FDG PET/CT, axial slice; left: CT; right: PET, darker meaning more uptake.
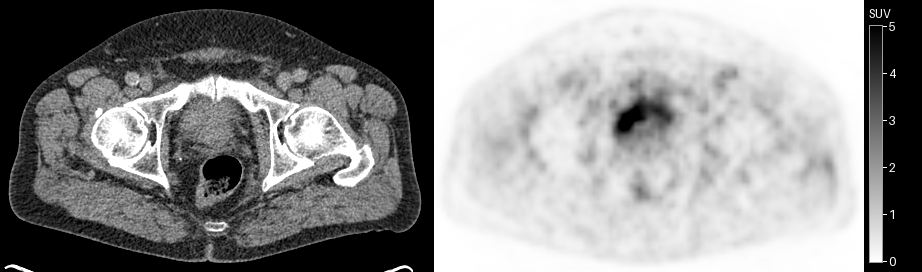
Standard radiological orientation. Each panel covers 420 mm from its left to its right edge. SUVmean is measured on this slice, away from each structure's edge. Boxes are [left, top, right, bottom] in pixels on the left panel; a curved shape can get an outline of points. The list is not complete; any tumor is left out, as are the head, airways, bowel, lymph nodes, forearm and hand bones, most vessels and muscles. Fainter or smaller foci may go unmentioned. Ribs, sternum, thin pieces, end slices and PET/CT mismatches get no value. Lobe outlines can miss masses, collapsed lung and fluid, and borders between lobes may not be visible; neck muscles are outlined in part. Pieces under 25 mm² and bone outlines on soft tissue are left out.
Pelvis.
Bladder, [182, 102, 231, 132], peak above the display maximum of SUV 5. The left femoral artery is at [294, 69, 307, 82]. Right external iliac or femoral artery at [125, 72, 137, 85]. Left femoral vein [275, 72, 293, 90]: mean SUV 1.8. Right external iliac or femoral vein at [138, 75, 153, 90]. Left gluteus maximus, [240, 175, 394, 244], mean SUV 0.6. Right gluteus maximus, [40, 178, 185, 240], mean SUV 0.6. Right gluteus medius, [37, 123, 80, 177], mean SUV 1.0. Right gluteus minimus: outline 71,128 74,129 80,147 104,164 104,167 92,167 72,153 68,142. The left iliopsoas muscle is at [306, 77, 348, 120], mean SUV 1.0. The right iliopsoas muscle is at [83, 77, 122, 99], mean SUV 0.8. The left pelvic bone is at outline 218,77 247,81 265,94 298,104 293,116 277,123 277,137 313,163 263,190 263,180 271,168 268,121 259,111 248,110 236,99 218,97, mean SUV 1.2. The right pelvic bone is at outline 208,77 214,86 211,96 192,94 181,108 165,117 159,159 168,181 167,188 150,177 112,165 112,155 131,154 142,145 145,126 145,140 151,136 151,124 142,122 126,110 126,103 165,94 178,84 194,83, mean SUV 1.1. Coccyx or lowest sacrum at [205, 221, 225, 231]. The left femur is at [284, 106, 373, 185], mean SUV 0.7. The right femur is at [91, 106, 147, 158], mean SUV 0.5.
Increased uptake in or close to the bladder lies at [183, 101, 213, 132] and [216, 106, 230, 115]; highest among them: peak above the display maximum of SUV 5.